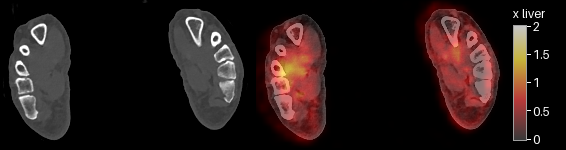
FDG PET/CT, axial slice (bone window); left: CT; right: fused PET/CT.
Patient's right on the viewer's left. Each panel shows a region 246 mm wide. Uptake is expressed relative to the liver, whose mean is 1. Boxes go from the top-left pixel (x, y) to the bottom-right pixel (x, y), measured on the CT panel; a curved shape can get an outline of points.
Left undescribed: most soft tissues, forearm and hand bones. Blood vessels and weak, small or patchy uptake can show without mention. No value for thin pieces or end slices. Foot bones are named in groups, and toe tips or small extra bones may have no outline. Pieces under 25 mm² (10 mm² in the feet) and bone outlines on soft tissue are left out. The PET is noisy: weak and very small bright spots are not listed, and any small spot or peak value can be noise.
Ankle or foot level.
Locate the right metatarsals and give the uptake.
At (14, 43) to (36, 118) and (30, 20) to (47, 44); about 0.4 x liver.
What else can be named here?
Left metatarsals: (209, 30) to (236, 101) and (185, 16) to (204, 47); about 0.3 x liver